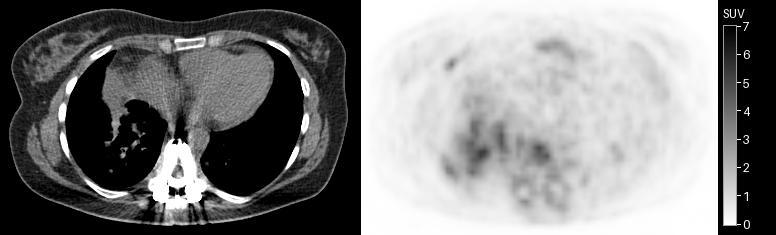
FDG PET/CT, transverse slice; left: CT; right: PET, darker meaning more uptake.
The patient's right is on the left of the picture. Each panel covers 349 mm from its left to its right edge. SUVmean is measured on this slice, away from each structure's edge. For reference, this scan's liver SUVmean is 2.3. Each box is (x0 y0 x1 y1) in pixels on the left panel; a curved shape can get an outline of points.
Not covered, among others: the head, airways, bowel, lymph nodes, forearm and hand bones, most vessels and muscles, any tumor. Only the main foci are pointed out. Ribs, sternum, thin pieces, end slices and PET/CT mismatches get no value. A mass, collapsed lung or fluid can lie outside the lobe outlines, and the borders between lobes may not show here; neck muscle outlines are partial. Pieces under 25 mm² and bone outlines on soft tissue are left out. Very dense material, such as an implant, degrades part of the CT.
Level of the lung bases and upper abdomen.
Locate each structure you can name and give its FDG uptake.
| Structure | Location | Uptake |
|---|---|---|
| liver | (105 75 121 100) | - |
| left lower lobe | (200 98 302 194) | SUVmean 1.1, below the liver |
| right lower lobe | (66 100 165 188) | SUVmean 1.4, below the liver |
| right middle lobe | (69 52 113 105) | SUVmean 0.8, well below the liver |
| left upper lobe | (260 46 302 108) | SUVmean 1.1, below the liver |
| myocardium | outline 254,49 261,50 272,61 273,77 269,91 249,119 232,126 219,125 214,118 239,114 259,94 267,73 262,58 246,57 215,82 197,89 195,94 194,87 226,61 | SUVmean 1.0, below the liver |
| left atrium | (190 101 212 120) | SUVmean 1.3, below the liver |
| right atrium | (137 66 184 113) | SUVmean 1.1, below the liver |
| left ventricle | (196 57 266 117) | SUVmean 1.0, below the liver |
| right ventricle | (177 49 236 88) | SUVmean 1.5, below the liver |
| aorta | (188 127 209 149) | SUVmean 1.7, below the liver |
| left deep back muscles | (202 200 216 208) | - |
| right deep back muscles | (136 194 164 208) | - |
| sternum | (174 38 205 49) | - |
| vertebrae (parts of two levels) | (162 140 190 186) and (150 177 159 188) and (194 178 204 190) and (172 195 183 204) | - |
| right ribs | (91 46 110 59) and (66 78 76 94) and (59 104 65 122) and (60 134 68 157) and (148 171 158 186) and (88 181 127 197) | - |
| left ribs | (268 41 289 56) and (302 80 309 96) and (302 115 307 133) and (285 147 298 170) and (196 172 247 202) | - |
A focus of increased uptake lies in the right lung field, in or next to the right lower lobe, at (101 123 147 175); peak SUV 5.3 in this picture.